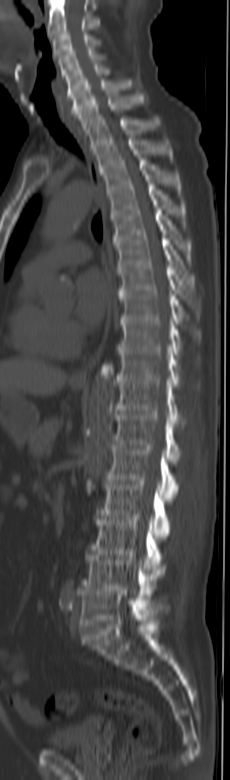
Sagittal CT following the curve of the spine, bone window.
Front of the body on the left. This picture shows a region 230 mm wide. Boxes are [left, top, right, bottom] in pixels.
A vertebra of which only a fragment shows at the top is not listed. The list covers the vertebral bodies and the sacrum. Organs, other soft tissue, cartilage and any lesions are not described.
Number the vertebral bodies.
C2 at [48, 0, 66, 34] (cut by the top edge). C3: [53, 35, 70, 54]. C4: [59, 53, 78, 70]. C5 at [67, 70, 84, 89]. The C6 vertebra is at [72, 89, 92, 106]. C7: [78, 105, 99, 125]. The T1 vertebra is at [89, 124, 110, 144]. T2: [97, 145, 119, 164]. The T3 vertebra is at [104, 165, 129, 189]. T4 at [110, 189, 136, 214]. The T5 vertebra is at [114, 213, 143, 239]. T6 at [116, 240, 148, 264]. T7: [122, 265, 154, 289]. T8 at [120, 290, 140, 319]. T9 at [125, 323, 159, 344]. T10 at [120, 355, 156, 379]. T11 at [119, 385, 156, 409]. T12 at [118, 415, 154, 444]. The L1 vertebra is at [108, 450, 147, 479]. L2 at [104, 485, 141, 519]. L3: [97, 523, 136, 554]. The L4 vertebra is at [89, 555, 128, 589]. L5: [81, 590, 118, 624]. Sacrum and coccyx: [82, 620, 200, 764].